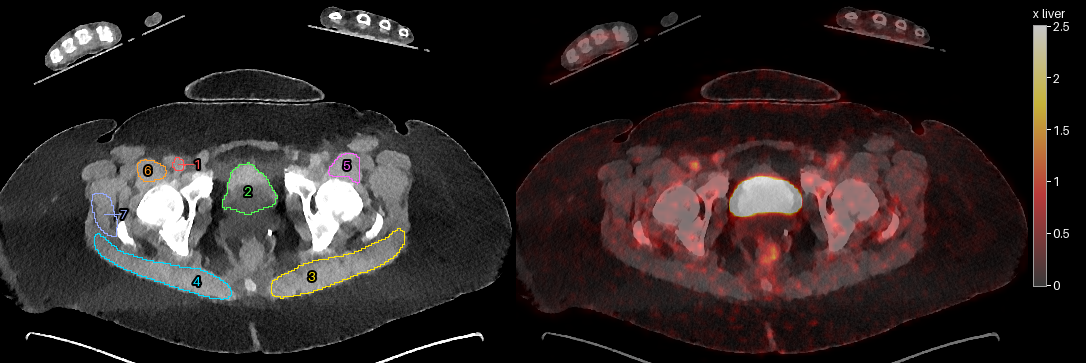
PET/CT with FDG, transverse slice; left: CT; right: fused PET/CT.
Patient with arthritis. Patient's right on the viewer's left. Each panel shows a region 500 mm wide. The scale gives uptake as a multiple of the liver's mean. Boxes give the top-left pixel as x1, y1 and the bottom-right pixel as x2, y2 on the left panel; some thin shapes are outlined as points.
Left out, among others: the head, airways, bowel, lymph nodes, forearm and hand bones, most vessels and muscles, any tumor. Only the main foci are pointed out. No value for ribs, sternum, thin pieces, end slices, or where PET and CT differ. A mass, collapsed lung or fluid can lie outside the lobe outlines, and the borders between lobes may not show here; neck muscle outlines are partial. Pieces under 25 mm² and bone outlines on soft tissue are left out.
Pelvis.
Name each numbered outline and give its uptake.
1: right femoral vein
2: bladder, peak above the display maximum of 2.5 x liver
3: left gluteus maximus, about 0.2 x liver
4: right gluteus maximus, about 0.2 x liver
5: left iliopsoas muscle, about 0.1 x liver
6: right iliopsoas muscle, about 0.3 x liver
7: right gluteus medius, about 0.3 x liver
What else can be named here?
Left femoral artery: x1=321 y1=151 x2=328 y2=159
Right femoral artery: x1=163 y1=156 x2=173 y2=165
Left femoral vein: x1=309 y1=154 x2=320 y2=169
Left acetabulum, superior pubic ramus and ischium: outline 285,172 303,176 315,185 309,201 313,215 323,213 337,222 337,231 324,249 312,250 312,232 305,220 302,199 285,188; about 0.5 x liver
Right acetabulum, superior pubic ramus and ischium: outline 199,173 211,176 212,189 208,197 195,202 194,217 186,239 188,254 183,257 167,246 159,237 159,230 189,215 189,204 181,190; about 0.4 x liver
Coccyx or lowest sacrum: x1=245 y1=281 x2=255 y2=290
Left femur: x1=316 y1=178 x2=364 y2=221 and x1=365 y1=213 x2=383 y2=238; about 0.3 x liver
Right femur: x1=135 y1=184 x2=183 y2=227 and x1=116 y1=221 x2=134 y2=244; about 0.2 x liver
On PET there is increased uptake at x1=213 y1=177 x2=285 y2=216, in or next to the bladder (peak above the display maximum of 2.5 x liver).